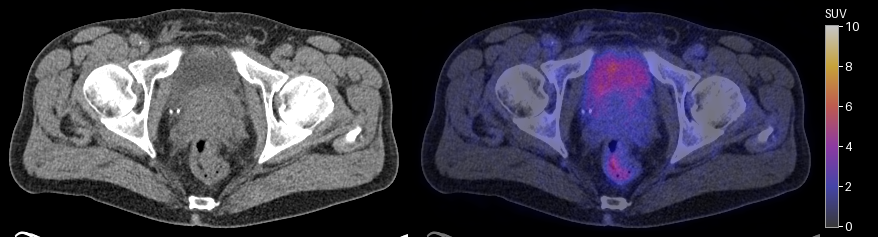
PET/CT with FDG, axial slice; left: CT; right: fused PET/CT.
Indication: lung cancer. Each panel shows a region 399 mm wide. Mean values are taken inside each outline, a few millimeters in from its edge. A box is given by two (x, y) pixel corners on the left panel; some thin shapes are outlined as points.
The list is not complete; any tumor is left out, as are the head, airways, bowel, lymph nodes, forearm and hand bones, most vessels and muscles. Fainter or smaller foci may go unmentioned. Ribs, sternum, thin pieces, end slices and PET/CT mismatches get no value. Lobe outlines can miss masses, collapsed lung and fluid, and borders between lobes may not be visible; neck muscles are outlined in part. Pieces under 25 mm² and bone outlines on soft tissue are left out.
Pelvic level.
| Structure | Location | Uptake |
|---|---|---|
| urinary bladder | (173, 55)-(238, 110) | peak SUV 5.3 in this picture |
| left femoral artery | (283, 45)-(293, 56) | - |
| right femoral artery | (129, 34)-(140, 45) | - |
| left femoral vein | (270, 48)-(283, 62) | - |
| right femoral vein | (140, 40)-(149, 51) | - |
| left gluteus maximus | (232, 149)-(380, 208) | SUVmean about 0.5 |
| right gluteus maximus | (30, 140)-(171, 202) | SUVmean about 0.4 |
| right gluteus medius | (33, 88)-(72, 141) | SUVmean about 0.7 |
| right gluteus minimus | (64, 108)-(83, 127) | - |
| left iliopsoas | (290, 48)-(328, 74) | SUVmean about 0.6 |
| right iliopsoas | (90, 35)-(129, 58) | SUVmean about 0.7 |
| left hip bone around the acetabulum | outline (226, 49) (239, 49) (260, 65) (286, 75) (285, 82) (271, 97) (271, 108) (277, 119) (282, 120) (282, 117) (292, 125) (308, 129) (310, 133) (305, 138) (265, 161) (258, 161) (267, 138) (263, 95) (235, 68) | SUVmean about 1.3 |
| right hip bone around the acetabulum | outline (178, 48) (183, 53) (176, 70) (161, 78) (151, 92) (146, 117) (146, 133) (153, 148) (153, 153) (149, 154) (110, 130) (103, 119) (125, 114) (130, 109) (136, 111) (143, 102) (143, 86) (130, 71) (130, 63) (159, 59) | SUVmean about 1.3 |
| coccyx or lowest sacrum | (189, 196)-(216, 208) | SUVmean about 0.5 |
| left femur | (279, 75)-(334, 130) and (341, 125)-(360, 144) | SUVmean about 0.6 |
| right femur | (83, 64)-(136, 120) | SUVmean about 0.5 |
Increased uptake in or close to the urinary bladder lies at (184, 60)-(221, 94) and (224, 69)-(231, 80); highest among them: peak SUV 5.3 in this picture.